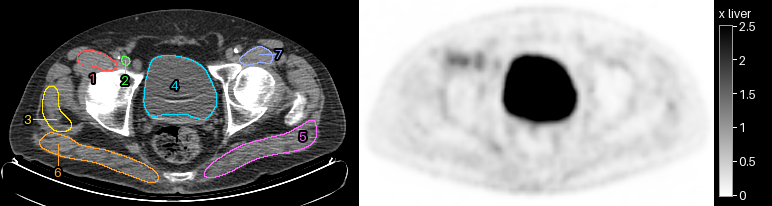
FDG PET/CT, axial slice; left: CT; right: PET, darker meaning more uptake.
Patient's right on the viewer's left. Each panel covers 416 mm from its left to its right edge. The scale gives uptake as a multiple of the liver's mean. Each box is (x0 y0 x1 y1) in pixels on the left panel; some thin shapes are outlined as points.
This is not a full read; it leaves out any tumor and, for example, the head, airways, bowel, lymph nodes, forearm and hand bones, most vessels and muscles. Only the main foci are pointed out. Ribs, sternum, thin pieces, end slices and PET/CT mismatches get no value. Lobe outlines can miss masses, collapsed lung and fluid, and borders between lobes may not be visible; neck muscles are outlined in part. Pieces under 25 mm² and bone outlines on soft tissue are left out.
The slice passes through the pelvis.
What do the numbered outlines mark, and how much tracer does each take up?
1: right iliopsoas, mean uptake 1.1 times the liver's
2: right external iliac or femoral vein
3: right gluteus medius, mean uptake 0.3 times the liver's
4: urinary bladder, peak over 2.5 x liver, where the scale ends
5: left gluteus maximus, mean uptake 0.4 times the liver's
6: right gluteus maximus, mean uptake 0.4 times the liver's
7: left iliopsoas, mean uptake 0.4 times the liver's
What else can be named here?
Left external iliac or femoral artery: (234 45 241 52)
Right external iliac or femoral artery: (113 52 120 58)
Left external iliac or femoral vein: (225 49 233 59)
Right gluteus minimus: (64 87 91 121); mean uptake 0.4 times the liver's
Left hip bone around the acetabulum: outline 231,63 241,67 239,76 231,82 237,94 244,101 262,106 265,110 256,120 228,135 229,118 225,92 222,83 211,73 209,67; mean uptake 0.3 times the liver's
Right ilium and acetabulum: (86 70 141 135); mean uptake 0.3 times the liver's
Coccyx or lowest sacrum: (165 172 193 180)
Left femur: (233 67 275 107) and (288 96 303 123); mean uptake 0.1 times the liver's
Right femur: (89 80 116 105)